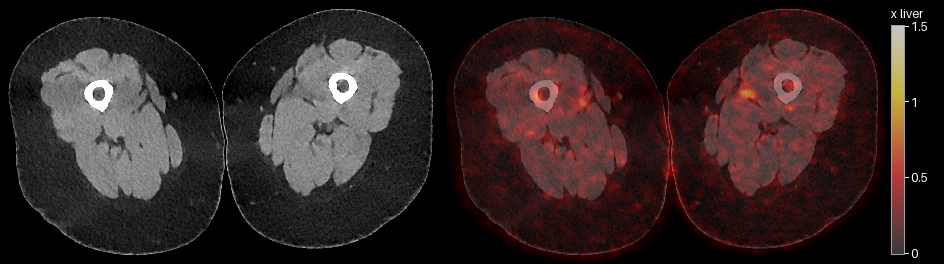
FDG PET/CT, axial view; left: CT; right: fused PET/CT.
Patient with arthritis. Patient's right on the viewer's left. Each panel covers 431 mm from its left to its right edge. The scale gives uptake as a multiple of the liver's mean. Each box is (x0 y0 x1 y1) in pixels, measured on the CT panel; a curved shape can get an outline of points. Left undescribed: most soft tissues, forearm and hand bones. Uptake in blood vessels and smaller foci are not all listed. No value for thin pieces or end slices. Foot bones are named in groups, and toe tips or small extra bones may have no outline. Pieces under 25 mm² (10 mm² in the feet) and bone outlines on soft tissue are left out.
The slice passes through the thighs.
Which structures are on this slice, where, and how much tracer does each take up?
On this slice:
Left femur: (328 72 357 103); mean uptake 0.3 times the liver's
Right femur: (84 78 112 111); mean uptake 0.3 times the liver's